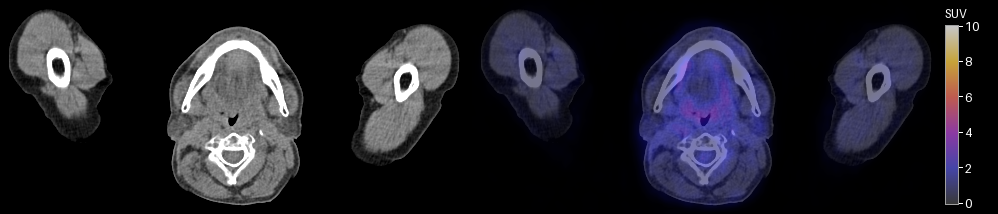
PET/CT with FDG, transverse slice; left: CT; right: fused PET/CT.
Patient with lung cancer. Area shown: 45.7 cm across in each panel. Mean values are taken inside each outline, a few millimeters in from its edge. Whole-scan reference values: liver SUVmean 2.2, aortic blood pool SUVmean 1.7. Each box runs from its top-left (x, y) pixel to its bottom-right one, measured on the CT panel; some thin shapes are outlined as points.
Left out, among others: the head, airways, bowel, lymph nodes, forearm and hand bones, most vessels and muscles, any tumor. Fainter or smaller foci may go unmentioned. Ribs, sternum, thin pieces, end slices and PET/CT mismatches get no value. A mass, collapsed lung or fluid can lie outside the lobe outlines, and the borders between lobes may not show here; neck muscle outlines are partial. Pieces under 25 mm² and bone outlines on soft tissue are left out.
Level of the upper cervical spine.
Outlined structures:
- Left humerus: (394, 62) to (418, 102); mean SUV 0.5
- Right humerus: (47, 47) to (69, 88); mean SUV 0.5
- Cervical vertebra: (206, 134) to (254, 184); mean SUV 1.1